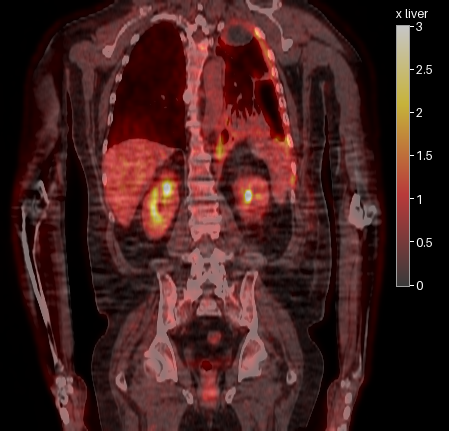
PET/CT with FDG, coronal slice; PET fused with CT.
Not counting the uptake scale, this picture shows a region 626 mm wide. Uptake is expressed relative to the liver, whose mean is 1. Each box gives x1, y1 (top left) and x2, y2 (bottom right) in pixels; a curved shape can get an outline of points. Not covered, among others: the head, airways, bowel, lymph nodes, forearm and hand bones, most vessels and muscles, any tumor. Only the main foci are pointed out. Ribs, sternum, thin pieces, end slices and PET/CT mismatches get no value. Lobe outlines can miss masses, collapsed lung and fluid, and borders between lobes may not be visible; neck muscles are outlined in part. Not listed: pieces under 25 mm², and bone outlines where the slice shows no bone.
The plane lies in the back part of the trunk.
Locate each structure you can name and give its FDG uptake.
On this slice:
- Left kidney: x1=234 y1=175 x2=269 y2=218; mean uptake 1.4 times the liver's
- Right kidney: x1=141 y1=175 x2=178 y2=239; mean uptake 1.7 times the liver's
- Liver: x1=106 y1=141 x2=173 y2=224; mean uptake on this slice 1.1 times the whole liver's mean
- Left lower lobe: x1=216 y1=47 x2=252 y2=118 and x1=253 y1=81 x2=283 y2=140 and x1=222 y1=131 x2=227 y2=140; mean uptake 0.4 times the liver's
- Right lower lobe: x1=108 y1=66 x2=184 y2=149; mean uptake 0.5 times the liver's
- Left upper lobe: outline 218,37 228,47 244,47 245,44 250,43 252,37 255,37 258,46 262,50 263,61 268,69 268,71 263,72 258,80 271,81 273,93 271,90 268,93 263,93 260,90 257,83 258,78 250,77 238,65 237,61 234,61 230,55 220,49; mean uptake 0.4 times the liver's
- Right upper lobe: x1=121 y1=25 x2=184 y2=86; mean uptake 0.4 times the liver's
- Spleen: x1=249 y1=134 x2=289 y2=202; mean uptake 0.8 times the liver's
- Aorta: x1=203 y1=59 x2=222 y2=133; mean uptake 0.7 times the liver's
- Left deep back muscles: x1=203 y1=0 x2=224 y2=21; mean uptake 0.4 times the liver's
- Right deep back muscles: x1=177 y1=0 x2=196 y2=21; mean uptake 0.4 times the liver's
- Left gluteus maximus: outline 275,303 279,303 291,319 302,356 300,368 292,368 291,353 288,349 and x1=275 y1=397 x2=292 y2=430; mean uptake 0.2 times the liver's
- Right gluteus maximus: outline 137,306 140,306 138,321 130,333 127,334 119,355 115,355 114,347 121,325 129,312 132,312 and x1=120 y1=403 x2=135 y2=430; mean uptake 0.3 times the liver's
- Left gluteus medius: outline 257,281 263,281 264,284 267,284 271,294 271,308 276,321 279,322 283,331 287,349 290,353 290,361 281,347 278,346 276,340 270,336 265,327 264,319 259,314 255,286; mean uptake 0.3 times the liver's
- Right gluteus medius: outline 153,278 156,278 158,287 155,318 147,327 143,327 142,330 138,331 138,336 134,340 132,349 123,364 119,364 119,356 128,334 131,331 136,331 142,321; mean uptake 0.4 times the liver's
- Left gluteus minimus: x1=267 y1=340 x2=271 y2=346
- Right gluteus minimus: outline 145,340 149,340 147,349 144,350 138,361 133,361 139,347 141,347 142,344 145,343
- Left psoas: x1=220 y1=200 x2=240 y2=246; mean uptake 0.5 times the liver's
- Right psoas: x1=167 y1=206 x2=186 y2=255; mean uptake 0.4 times the liver's
- Left ilium and acetabulum: x1=238 y1=272 x2=266 y2=380; mean uptake 0.5 times the liver's
- Left inferior pubic (ischiopubic) ramus and ischium: x1=225 y1=387 x2=234 y2=402
- Right ilium and acetabulum: x1=145 y1=272 x2=176 y2=380; mean uptake 0.5 times the liver's
- Right inferior pubic (ischiopubic) ramus: x1=182 y1=390 x2=192 y2=402
- Sacrum: x1=215 y1=284 x2=241 y2=321 and x1=175 y1=287 x2=201 y2=324 and x1=197 y1=300 x2=220 y2=314; mean uptake 0.6 times the liver's
- Left femur: x1=287 y1=372 x2=295 y2=383 and x1=260 y1=359 x2=264 y2=371
- Right femur: x1=144 y1=359 x2=160 y2=377 and x1=116 y1=372 x2=126 y2=389
- Left humerus: x1=349 y1=194 x2=362 y2=221; mean uptake 0.2 times the liver's
- Right humerus: x1=37 y1=181 x2=43 y2=193
- Left scapula: outline 274,0 280,3 277,12 280,30 291,41 288,49 283,49 281,34 275,22 267,18 266,15 262,15 261,11 255,11 254,8 250,8 248,5 248,3 273,3; mean uptake 0.3 times the liver's
- Right scapula: outline 139,9 149,9 149,11 146,11 142,18 133,21 125,30 121,31 108,58 107,55 104,55 104,47 108,47 112,41 116,40 121,28 133,16 137,15
- Vertebrae (parts of 17 levels): x1=198 y1=3 x2=201 y2=8 and x1=195 y1=16 x2=205 y2=24 and x1=179 y1=16 x2=196 y2=33 and x1=202 y1=25 x2=214 y2=33 and x1=187 y1=31 x2=207 y2=55 and x1=187 y1=53 x2=204 y2=71 and x1=187 y1=69 x2=200 y2=83 and x1=187 y1=81 x2=197 y2=96 and x1=184 y1=97 x2=196 y2=108 and x1=187 y1=112 x2=198 y2=124 and x1=190 y1=125 x2=200 y2=143 and x1=190 y1=144 x2=209 y2=158 and x1=188 y1=162 x2=211 y2=177 and x1=187 y1=181 x2=215 y2=199 and x1=188 y1=203 x2=220 y2=224 and x1=191 y1=225 x2=219 y2=239 and x1=181 y1=250 x2=203 y2=277 and x1=210 y1=250 x2=232 y2=277 and outline 193,262 195,265 194,274 192,275 193,281 196,281 204,272 210,272 214,278 218,278 221,265 223,265 225,274 222,275 221,286 216,286 209,277 201,280 198,286 192,286 191,269; mean uptake 0.8 times the liver's
- Right ribs: x1=151 y1=12 x2=177 y2=21 and x1=131 y1=34 x2=138 y2=43 and x1=181 y1=34 x2=186 y2=40 and x1=122 y1=56 x2=127 y2=65 and x1=116 y1=75 x2=120 y2=83 and x1=110 y1=94 x2=115 y2=102 and x1=108 y1=112 x2=112 y2=124 and x1=103 y1=141 x2=106 y2=152 and x1=103 y1=175 x2=105 y2=183 and x1=109 y1=212 x2=113 y2=221
- Left ribs: x1=217 y1=22 x2=222 y2=30 and x1=256 y1=28 x2=264 y2=40 and x1=210 y1=37 x2=212 y2=46 and x1=269 y1=50 x2=274 y2=61 and x1=272 y1=69 x2=277 y2=77 and x1=277 y1=84 x2=282 y2=93 and x1=280 y1=97 x2=285 y2=108 and x1=283 y1=112 x2=288 y2=124 and x1=287 y1=134 x2=292 y2=146 and x1=292 y1=162 x2=295 y2=174 and x1=292 y1=191 x2=294 y2=202
Increased uptake in or close to the left kidney lies at x1=245 y1=191 x2=251 y2=202; peak above 3 times the liver's mean, the top of the scale. On PET there is increased uptake at x1=151 y1=191 x2=161 y2=221 and x1=163 y1=181 x2=171 y2=196, in or next to the right kidney (brightest of these: peak above 3 times the liver's mean, the top of the scale).
There is a focus of increased uptake in the lower chest or upper abdomen, left of the midline (peak uptake 2.0 times the liver's mean), at x1=217 y1=137 x2=224 y2=152. A focus of increased uptake lies in the chest, left of the midline, next to the left upper lobe and a left rib, at x1=254 y1=28 x2=268 y2=58; peak uptake 1.7 times the liver's mean. There is a focus of increased uptake in the chest, left of the midline, next to a left rib and the left lower lobe (peak uptake 1.7 times the liver's mean), at x1=285 y1=137 x2=286 y2=140.